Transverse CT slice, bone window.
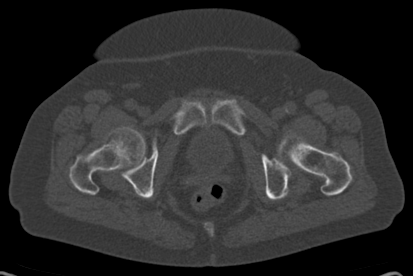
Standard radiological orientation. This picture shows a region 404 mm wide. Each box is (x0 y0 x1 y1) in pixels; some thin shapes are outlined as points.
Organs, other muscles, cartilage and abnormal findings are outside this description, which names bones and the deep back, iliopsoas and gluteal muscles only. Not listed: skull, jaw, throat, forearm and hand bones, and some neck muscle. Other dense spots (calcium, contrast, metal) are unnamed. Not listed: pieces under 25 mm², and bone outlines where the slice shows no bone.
The slice passes through the pelvis.
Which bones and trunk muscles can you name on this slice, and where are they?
| Structure | Location |
|---|---|
| left acetabulum and ischium | (261 154 291 199) |
| left pubic bone | (212 100 244 136) |
| right acetabulum and ischium | (122 138 157 197) |
| right pubic bone | (173 100 204 134) |
| coccyx or lowest sacrum | (204 223 212 236) |
| left femur | (278 135 352 195) |
| right femur | (68 126 145 194) |
| left gluteus maximus | outline 362,181 369,184 372,196 371,202 357,213 255,242 241,245 228,242 228,231 253,215 335,200 348,194 |
| right gluteus maximus | outline 58,186 78,197 98,198 151,212 183,229 189,235 189,242 181,248 172,248 112,226 71,216 51,203 51,190 |
| right gluteus medius | (59 157 66 169) |
| left iliopsoas | (292 115 326 143) |
| right iliopsoas | (96 106 129 126) |